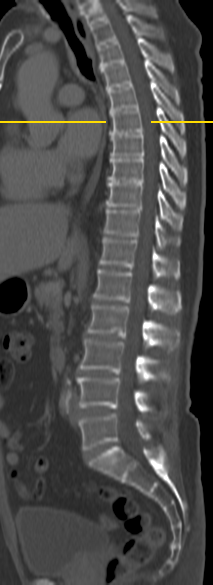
The yellow line on this side view shows where the following axial slice lies.
The line crosses the T7 vertebral body.
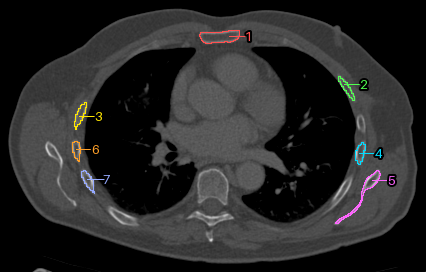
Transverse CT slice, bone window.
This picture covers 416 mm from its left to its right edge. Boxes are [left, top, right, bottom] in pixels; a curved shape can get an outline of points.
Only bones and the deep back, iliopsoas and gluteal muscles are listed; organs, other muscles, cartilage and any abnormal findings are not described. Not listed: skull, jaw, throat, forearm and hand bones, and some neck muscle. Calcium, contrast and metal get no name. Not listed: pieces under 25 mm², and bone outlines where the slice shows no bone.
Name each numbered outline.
1: sternum
2: left rib
3: right rib
4: left rib
5: left scapula
6: right rib
7: right rib
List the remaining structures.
Part of T6: [206, 230, 213, 241]
T7 vertebra: [197, 168, 228, 204] and [186, 211, 233, 224] and [177, 215, 182, 220]
Right scapula: outline 47,142 55,146 62,158 62,166 59,172 60,186 74,200 75,205 64,195 57,183 59,165 46,152 45,144
Left deep back muscles: [217, 224, 260, 243]
Right deep back muscles: [161, 221, 205, 240]
Right ribs: [135, 47, 145, 53] and [109, 207, 139, 224]
Left ribs: [357, 114, 365, 132] and [323, 178, 351, 214]